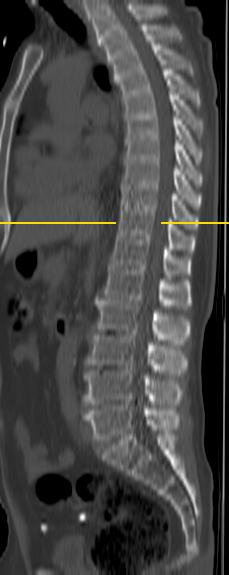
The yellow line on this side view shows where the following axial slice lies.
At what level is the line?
The line crosses the T11 vertebral body.
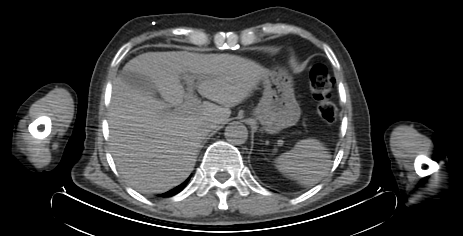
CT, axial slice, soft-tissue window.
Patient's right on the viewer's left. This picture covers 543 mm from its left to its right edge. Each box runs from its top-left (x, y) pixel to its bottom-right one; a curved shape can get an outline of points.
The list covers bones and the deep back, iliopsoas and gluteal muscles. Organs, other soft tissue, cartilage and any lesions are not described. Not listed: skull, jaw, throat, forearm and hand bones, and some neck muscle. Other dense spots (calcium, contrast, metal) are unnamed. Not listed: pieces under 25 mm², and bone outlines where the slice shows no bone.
Part of T10: (217, 191) to (226, 208). The T11 vertebra is at (197, 142) to (248, 195). The left rib 6 is at (326, 48) to (338, 68). The left rib 7 is at (339, 84) to (345, 102). The left rib 8 is at (341, 118) to (346, 135). Left rib 9: (332, 151) to (342, 171). Left rib 10 at (291, 186) to (320, 203). Left rib 11 at outline (245, 168) (255, 182) (268, 194) (263, 194) (252, 189) (244, 181) (242, 172). Right rib 6 at (112, 45) to (127, 65). Right rib 7: (105, 84) to (110, 105). Right rib 8 at (103, 121) to (107, 139). Right rib 9: (107, 154) to (116, 174). The right rib 10 is at (127, 189) to (152, 204). Right rib 11 at outline (198, 169) (202, 174) (202, 179) (198, 186) (185, 197) (175, 200) (173, 198) (191, 183). The sternum is at (218, 39) to (237, 48). The left humerus is at (414, 154) to (437, 175). The right humerus is at (29, 116) to (51, 138). The left paraspinal muscles are at (228, 193) to (277, 213). Right paraspinal muscles at (175, 193) to (217, 213).